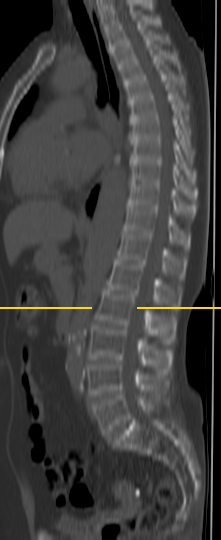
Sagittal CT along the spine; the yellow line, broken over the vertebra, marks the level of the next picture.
The line crosses the L2 vertebral body.
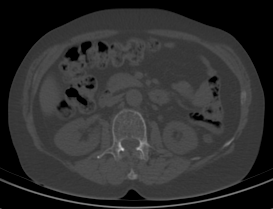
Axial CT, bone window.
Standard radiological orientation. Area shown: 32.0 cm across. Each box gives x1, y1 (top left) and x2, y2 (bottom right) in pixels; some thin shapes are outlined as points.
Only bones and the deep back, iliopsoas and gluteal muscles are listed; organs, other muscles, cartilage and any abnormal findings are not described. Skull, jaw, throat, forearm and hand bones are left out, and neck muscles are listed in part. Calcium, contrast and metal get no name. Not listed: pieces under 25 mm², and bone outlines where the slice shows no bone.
[{"structure": "part of L1", "location": "x1=128 y1=171 x2=135 y2=178"}, {"structure": "L2 vertebra", "location": "x1=98 y1=110 x2=150 y2=160"}, {"structure": "left 10th rib", "location": "x1=241 y1=92 x2=244 y2=102"}, {"structure": "left 11th rib", "location": "x1=224 y1=138 x2=233 y2=146"}, {"structure": "left deep back muscles", "location": "x1=138 y1=155 x2=184 y2=182"}, {"structure": "right deep back muscles", "location": "x1=77 y1=159 x2=126 y2=183"}, {"structure": "left psoas", "location": "x1=150 y1=123 x2=160 y2=145"}, {"structure": "right psoas", "location": "x1=101 y1=124 x2=109 y2=146"}]